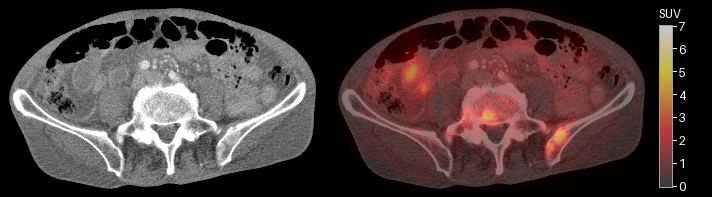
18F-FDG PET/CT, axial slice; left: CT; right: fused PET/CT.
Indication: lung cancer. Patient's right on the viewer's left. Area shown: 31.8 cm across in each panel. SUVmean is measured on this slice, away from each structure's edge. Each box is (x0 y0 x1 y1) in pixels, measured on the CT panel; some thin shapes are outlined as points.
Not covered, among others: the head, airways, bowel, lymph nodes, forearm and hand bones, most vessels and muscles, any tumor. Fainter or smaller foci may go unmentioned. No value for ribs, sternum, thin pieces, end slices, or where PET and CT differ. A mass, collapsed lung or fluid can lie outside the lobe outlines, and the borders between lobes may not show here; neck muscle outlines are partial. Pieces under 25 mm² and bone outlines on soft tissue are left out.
The slice passes through the pelvis.
| Structure | Location | Uptake |
|---|---|---|
| left common iliac artery | (168 71 181 81) | - |
| right common iliac artery | (137 60 148 69) | - |
| left common iliac vein | (146 71 165 83) | - |
| right common iliac vein | (131 74 145 90) | - |
| left paraspinal muscles | (177 150 213 181) | mean SUV 0.5 |
| right paraspinal muscles | (126 150 163 184) | mean SUV 0.5 |
| left gluteus medius | outline 282,114 285,114 284,121 270,135 244,155 237,155 237,147 248,134 | mean SUV 0.6 |
| right gluteus medius | outline 31,121 85,142 101,157 101,167 88,166 77,160 35,130 | mean SUV 0.5 |
| left psoas muscle | (196 77 222 113) | mean SUV 0.7 |
| right psoas muscle | (97 85 128 121) | mean SUV 0.8 |
| right iliacus muscle | (55 111 71 120) | - |
| left iliac bone | outline 302,80 305,92 301,101 249,130 233,148 230,160 219,166 217,144 228,128 272,110 | mean SUV 1.9 |
| right iliac bone | outline 17,88 22,88 35,104 65,124 104,131 121,151 124,159 121,175 109,170 102,154 81,136 17,109 12,98 | mean SUV 0.7 |
| vertebra | (119 84 216 173) | mean SUV 1.7 |